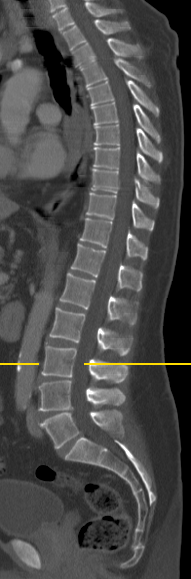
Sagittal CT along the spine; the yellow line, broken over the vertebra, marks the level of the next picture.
The slice is at L3.
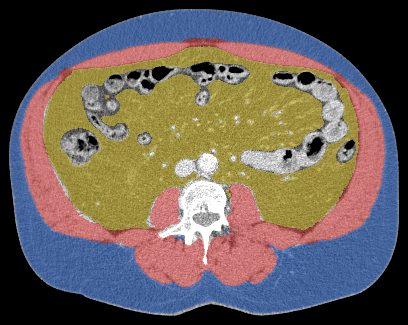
Transverse CT slice, soft-tissue window, with three tissues tinted.
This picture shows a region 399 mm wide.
Body composition at L3:
Blue: subcutaneous fat, 283 cm²
Yellow: visceral fat, 304 cm²
Red: skeletal muscle, 213 cm²